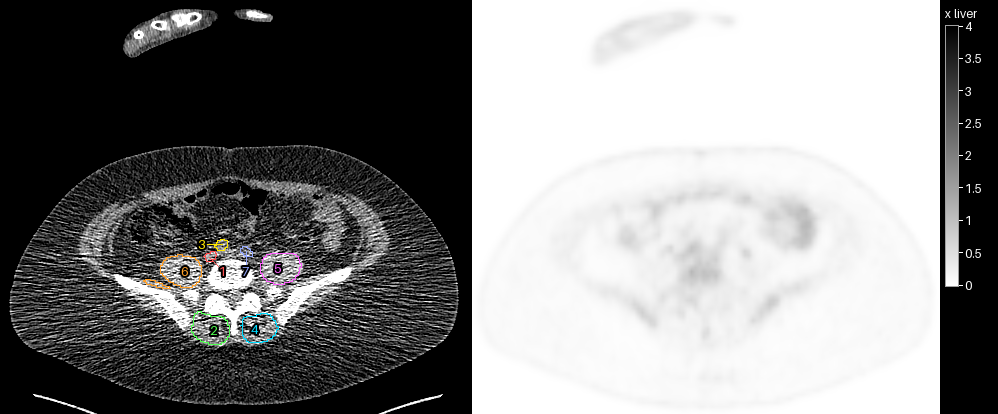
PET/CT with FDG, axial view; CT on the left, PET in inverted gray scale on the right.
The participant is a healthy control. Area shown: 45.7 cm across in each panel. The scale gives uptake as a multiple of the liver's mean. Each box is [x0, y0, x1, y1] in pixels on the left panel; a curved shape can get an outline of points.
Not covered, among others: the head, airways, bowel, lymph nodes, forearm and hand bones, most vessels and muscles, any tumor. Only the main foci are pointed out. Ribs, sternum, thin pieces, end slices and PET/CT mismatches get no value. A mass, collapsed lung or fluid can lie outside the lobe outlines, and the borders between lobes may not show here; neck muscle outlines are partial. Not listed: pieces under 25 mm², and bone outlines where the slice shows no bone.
Level of the iliac crests.
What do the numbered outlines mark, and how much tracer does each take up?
1: right common iliac vein
2: right deep back muscles, mean uptake 0.2 times the liver's
3: right common iliac artery
4: left deep back muscles, mean uptake 0.2 times the liver's
5: left psoas, mean uptake 0.2 times the liver's
6: right psoas and iliacus, mean uptake 0.2 times the liver's
7: left common iliac artery
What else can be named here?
Left common iliac vein: [223, 248, 244, 256]
Left gluteus medius: [302, 286, 336, 310]
Right gluteus medius: [126, 293, 164, 313]
Left ilium: outline 347,266 352,268 346,278 311,293 284,324 279,321 276,309 294,289; mean uptake 0.5 times the liver's
Right ilium: outline 114,274 172,294 184,309 189,319 187,324 180,327 156,299 123,287; mean uptake 0.4 times the liver's
Sacrum: [182, 289, 199, 299] and [266, 288, 279, 298] and [206, 296, 215, 302]
Vertebra: [210, 260, 252, 288] and outline 220,300 230,311 238,309 243,300 247,300 255,310 246,310 236,316 236,332 233,333 229,316 221,312 210,312; mean uptake 0.8 times the liver's